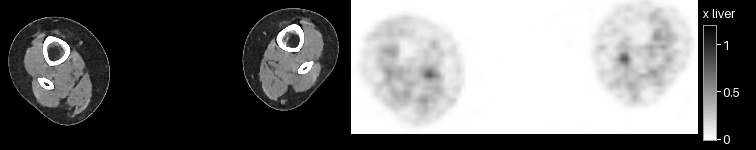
18F-FDG PET/CT, axial slice; left: CT; right: PET, darker meaning more uptake.
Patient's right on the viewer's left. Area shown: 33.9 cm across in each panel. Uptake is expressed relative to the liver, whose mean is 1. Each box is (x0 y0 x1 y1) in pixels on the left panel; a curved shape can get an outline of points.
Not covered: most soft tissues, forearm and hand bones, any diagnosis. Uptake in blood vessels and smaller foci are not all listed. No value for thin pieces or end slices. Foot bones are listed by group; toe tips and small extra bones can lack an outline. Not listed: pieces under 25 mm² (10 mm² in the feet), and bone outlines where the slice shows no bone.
Lower legs.
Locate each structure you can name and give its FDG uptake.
[{"structure": "left fibula", "location": "(298 61 313 74)"}, {"structure": "right fibula", "location": "(37 77 53 89)"}, {"structure": "left tibia", "location": "(277 23 305 51)", "uptake": "mean uptake 0.1 times the liver's"}, {"structure": "right tibia", "location": "(42 35 70 65)", "uptake": "mean uptake 0.1 times the liver's"}]